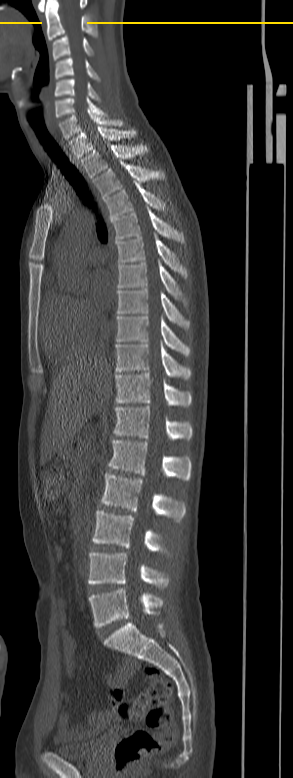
The yellow line on this side view shows where the following axial slice lies.
The line crosses the C2 vertebral body.
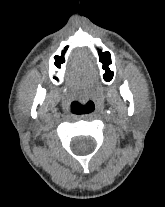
Transverse CT slice, soft-tissue window.
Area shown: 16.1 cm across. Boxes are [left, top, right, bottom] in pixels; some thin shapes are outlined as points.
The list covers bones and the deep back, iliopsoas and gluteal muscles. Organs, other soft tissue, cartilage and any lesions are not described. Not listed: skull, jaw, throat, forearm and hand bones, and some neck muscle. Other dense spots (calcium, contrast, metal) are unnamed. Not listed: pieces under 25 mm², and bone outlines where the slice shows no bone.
C2 vertebra: [57, 120, 103, 172].